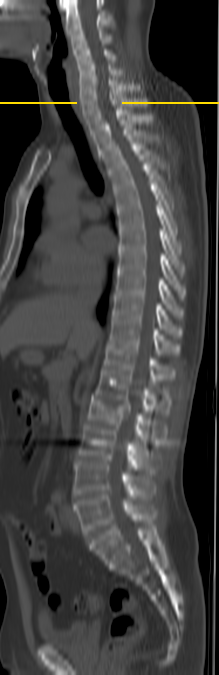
Sagittal CT along the spine; the yellow line, broken over the vertebra, marks the level of the next picture.
Level: C7.
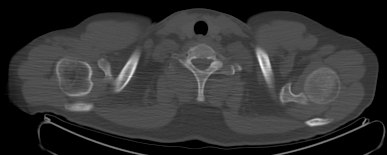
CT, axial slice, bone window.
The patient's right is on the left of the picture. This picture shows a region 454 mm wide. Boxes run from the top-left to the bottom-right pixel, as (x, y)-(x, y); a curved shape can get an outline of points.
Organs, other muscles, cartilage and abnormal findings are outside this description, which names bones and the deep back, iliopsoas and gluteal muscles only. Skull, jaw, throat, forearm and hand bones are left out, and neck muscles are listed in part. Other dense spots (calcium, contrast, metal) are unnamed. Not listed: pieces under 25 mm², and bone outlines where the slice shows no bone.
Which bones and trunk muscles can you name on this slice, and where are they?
C7 vertebra at outline (199, 44) (210, 47) (216, 53) (217, 59) (220, 56) (225, 58) (219, 69) (210, 73) (204, 82) (202, 100) (197, 99) (198, 82) (195, 75) (172, 56) (187, 56) (187, 51). Part of T1 at (222, 65)-(234, 74). Left 1st rib: (233, 64)-(241, 69). Left clavicle at (257, 50)-(272, 86). Right clavicle at (110, 55)-(136, 92). The left humerus is at (303, 67)-(339, 104). Right humerus at (55, 57)-(92, 97). Left scapula: (279, 84)-(310, 104) and (306, 118)-(330, 126). The right scapula is at (66, 99)-(91, 111) and (99, 60)-(114, 85). The left deep back muscles are at (207, 77)-(228, 101). Right deep back muscles: (170, 71)-(194, 96).